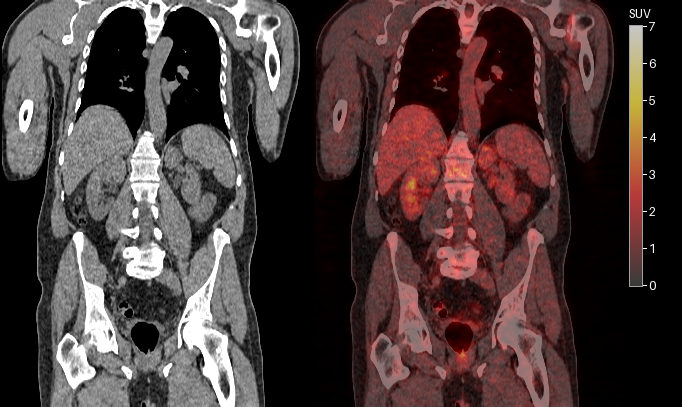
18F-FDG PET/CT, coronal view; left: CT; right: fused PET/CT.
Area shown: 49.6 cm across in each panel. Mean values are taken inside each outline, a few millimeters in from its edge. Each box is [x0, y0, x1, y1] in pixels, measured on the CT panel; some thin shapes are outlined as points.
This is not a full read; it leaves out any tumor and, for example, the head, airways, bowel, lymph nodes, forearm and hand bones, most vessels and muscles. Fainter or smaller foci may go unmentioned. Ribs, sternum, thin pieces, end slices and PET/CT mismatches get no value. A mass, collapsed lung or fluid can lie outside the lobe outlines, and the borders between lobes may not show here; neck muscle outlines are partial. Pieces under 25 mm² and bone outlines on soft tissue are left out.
The plane lies in the back part of the trunk.
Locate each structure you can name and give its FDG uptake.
| Structure | Location | Uptake |
|---|---|---|
| left kidney | [180, 163, 200, 203] and [164, 146, 182, 168] | mean SUV 1.8, similar to the liver |
| right kidney | [85, 158, 125, 218] | mean SUV 2.2, above the liver |
| liver | [63, 105, 130, 194] | mean SUV 1.9 |
| lower lobe of the left lung | [166, 77, 227, 140] and [162, 58, 177, 80] | mean SUV 0.5, well below the liver |
| lower lobe of the right lung | [77, 53, 145, 138] | mean SUV 0.5, well below the liver |
| upper lobe of the left lung | [162, 8, 219, 89] | mean SUV 0.4, well below the liver |
| upper lobe of the right lung | [87, 8, 144, 68] | mean SUV 0.3, well below the liver |
| spleen | [181, 124, 235, 187] | mean SUV 1.5, below the liver |
| aorta | [145, 38, 172, 138] | mean SUV 1.4, below the liver |
| left iliac vein | [157, 268, 180, 293] | mean SUV 1.2, below the liver |
| pulmonary artery | [178, 66, 188, 76] | - |
| left paraspinal muscles | [162, 0, 175, 3] | - |
| right paraspinal muscles | [138, 0, 147, 3] | - |
| left gluteus medius | [220, 246, 243, 323] | mean SUV 0.9 |
| right gluteus medius | [52, 242, 76, 338] | mean SUV 0.7 |
| left gluteus minimus | [211, 276, 226, 327] | mean SUV 0.8 |
| right gluteus minimus | [70, 287, 85, 333] | mean SUV 0.8 |
| left iliopsoas muscle | outline 159,173 161,173 172,191 186,219 188,227 187,265 190,265 197,249 204,240 208,238 213,246 213,260 210,271 202,284 191,293 186,292 183,286 181,272 171,254 171,248 164,232 164,223 160,217 | mean SUV 0.8 |
| right psoas muscle | [106, 176, 130, 235] | mean SUV 0.7 |
| right iliopsoas muscle | [84, 240, 104, 282] | mean SUV 0.7 |
| left iliac bone and acetabulum | outline 215,229 222,229 227,234 228,243 226,241 222,246 217,259 210,301 208,302 211,318 208,322 190,323 184,334 186,342 183,340 178,348 178,324 187,302 190,296 206,280 213,267 215,260 213,233 | mean SUV 1.1 |
| left ischiopubic ramus | [164, 362, 170, 376] | - |
| right iliac bone and acetabulum | outline 77,231 83,234 83,254 81,255 83,271 86,277 102,291 102,307 114,330 116,353 111,350 102,352 98,348 99,336 91,335 85,329 86,300 84,283 77,263 77,251 72,237 | mean SUV 1.0 |
| right ischiopubic ramus and ischium | [121, 366, 130, 378] | - |
| sacrum | [126, 263, 158, 278] | mean SUV 1.6 |
| left femur | [182, 319, 234, 406] | mean SUV 0.7 |
| right femur | [56, 330, 104, 389] | mean SUV 0.7 |
| left humerus | [257, 15, 279, 91] | mean SUV 0.7 |
| right humerus | [19, 99, 32, 132] | mean SUV 0.7 |
| left scapula | outline 205,0 221,4 226,8 234,6 237,0 244,0 245,8 239,17 239,27 248,28 251,32 253,28 256,28 256,37 253,33 248,37 237,35 234,15 225,8 210,5 | mean SUV 0.9 |
| right scapula | outline 74,0 83,0 84,2 86,2 87,0 93,1 91,3 85,3 84,5 81,6 79,12 72,21 72,40 69,44 63,44 62,40 63,36 70,33 70,21 73,15 79,10 77,2 | mean SUV 1.0 |
| vertebrae (parts of 9 levels) | [148, 0, 163, 5] and outline 133,0 142,2 145,6 150,6 148,12 152,19 156,19 159,16 159,6 172,5 164,11 163,25 159,25 158,23 145,23 145,11 136,7 and [145, 26, 160, 42] and [132, 139, 156, 157] and [129, 159, 158, 179] and [131, 184, 158, 202] and [152, 206, 156, 217] and [132, 208, 137, 217] and [121, 225, 138, 237] and [154, 227, 160, 237] and [123, 246, 164, 267] | mean SUV 2.2 |
| right ribs | outline 120,2 132,2 134,7 114,8 98,22 98,19 106,9 114,8 and [87, 30, 93, 42] and [84, 45, 88, 57] and [81, 62, 85, 72] and [79, 79, 83, 91] and [75, 98, 80, 112] and [68, 124, 72, 134] and [59, 152, 62, 162] and [61, 191, 62, 200] | - |
| left ribs | [171, 6, 178, 10] and [209, 19, 217, 31] and [218, 38, 224, 50] and [220, 54, 225, 65] and [220, 71, 224, 83] and [220, 90, 224, 102] and [223, 113, 228, 128] and [230, 139, 236, 155] and [237, 174, 239, 185] | - |
Increased uptake in or close to the right kidney lies at [95, 182, 98, 187]; SUV up to 4.3 here.